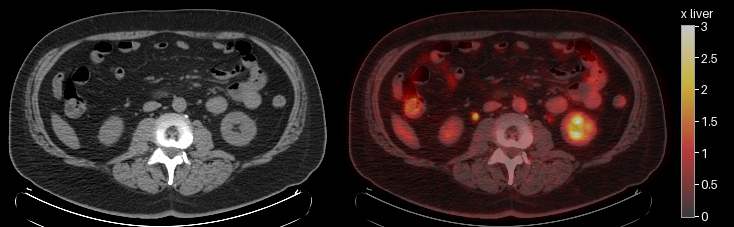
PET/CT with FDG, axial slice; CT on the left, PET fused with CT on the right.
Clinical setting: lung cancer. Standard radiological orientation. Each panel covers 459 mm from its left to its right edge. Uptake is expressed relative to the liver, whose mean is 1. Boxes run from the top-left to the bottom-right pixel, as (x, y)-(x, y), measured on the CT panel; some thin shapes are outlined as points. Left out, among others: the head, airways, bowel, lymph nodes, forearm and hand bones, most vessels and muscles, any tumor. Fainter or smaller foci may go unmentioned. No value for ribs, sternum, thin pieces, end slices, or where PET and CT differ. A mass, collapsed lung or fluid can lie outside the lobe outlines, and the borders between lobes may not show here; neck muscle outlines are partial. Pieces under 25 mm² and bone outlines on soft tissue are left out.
Abdominal level.
Left kidney, (220, 111)-(257, 145), mean uptake 1.5 times the liver's. Right kidney: (97, 115)-(124, 145). Liver, (50, 112)-(79, 148), mean uptake on this slice 0.8 times the whole liver's mean. Aorta (172, 98)-(186, 111): mean uptake 0.9 times the liver's. The inferior vena cava is at (144, 101)-(159, 111). The left deep back muscles are at (176, 159)-(229, 193), mean uptake 0.3 times the liver's. Right deep back muscles, (115, 159)-(165, 191), mean uptake 0.3 times the liver's. Left psoas, (194, 122)-(211, 153), mean uptake 0.4 times the liver's. The right psoas is at (132, 119)-(153, 151), mean uptake 0.3 times the liver's. The vertebrae (parts of two levels) are at (164, 131)-(191, 147) and (148, 149)-(161, 163) and (183, 153)-(189, 163) and outline (161, 155) (168, 158) (170, 161) (176, 157) (181, 159) (181, 162) (177, 163) (173, 168) (170, 184) (168, 182) (169, 172) (167, 166) (164, 162) (157, 160).
On PET there is increased uptake at (230, 128)-(241, 138) and (233, 117)-(241, 126), in or next to the left kidney (highest among them: peak above 3 times the liver's mean, the top of the scale).
There is also increased uptake at (133, 114)-(137, 118) (peak above 3 times the liver's mean, the top of the scale).